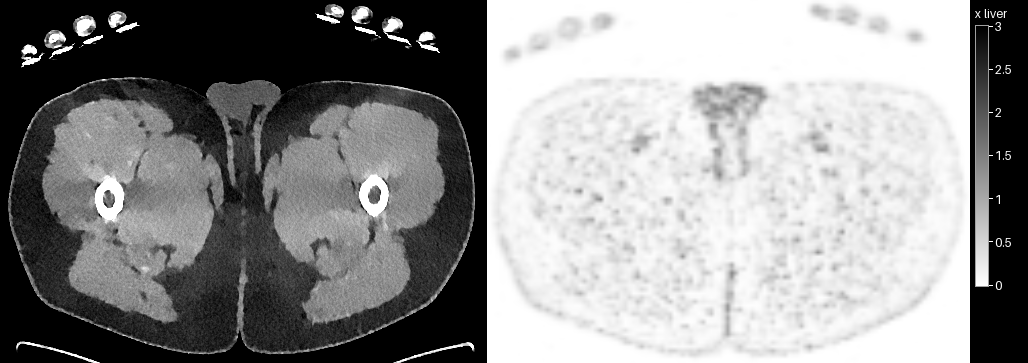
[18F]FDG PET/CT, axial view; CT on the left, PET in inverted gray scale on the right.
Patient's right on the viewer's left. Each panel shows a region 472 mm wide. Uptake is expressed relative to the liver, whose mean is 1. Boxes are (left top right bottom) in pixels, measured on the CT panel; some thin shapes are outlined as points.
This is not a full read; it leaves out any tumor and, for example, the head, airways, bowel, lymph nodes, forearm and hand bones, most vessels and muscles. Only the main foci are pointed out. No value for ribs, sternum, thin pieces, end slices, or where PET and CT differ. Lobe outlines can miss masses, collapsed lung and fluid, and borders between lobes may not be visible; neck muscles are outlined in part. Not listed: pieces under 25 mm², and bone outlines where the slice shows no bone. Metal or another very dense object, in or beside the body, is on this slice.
Level of the upper thighs, below the pelvic bones.
Outlined structures:
Left gluteus maximus: (314 234 401 318); about 0.3 x liver
Right gluteus maximus: (80 241 170 315); about 0.2 x liver
Left femur: (359 172 389 215); about 0.3 x liver
Right femur: (94 175 123 220); about 0.3 x liver